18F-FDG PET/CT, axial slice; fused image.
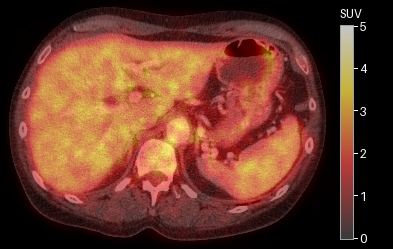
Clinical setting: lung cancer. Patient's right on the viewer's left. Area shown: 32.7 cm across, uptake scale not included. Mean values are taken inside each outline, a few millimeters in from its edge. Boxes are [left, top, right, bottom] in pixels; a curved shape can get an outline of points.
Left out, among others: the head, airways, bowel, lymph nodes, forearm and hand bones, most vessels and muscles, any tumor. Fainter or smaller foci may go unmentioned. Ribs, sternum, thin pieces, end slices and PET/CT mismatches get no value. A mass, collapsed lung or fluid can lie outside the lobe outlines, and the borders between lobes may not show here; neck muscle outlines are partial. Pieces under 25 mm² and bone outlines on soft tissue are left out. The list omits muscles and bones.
Abdominal level.
Left adrenal gland: [194, 139, 198, 150]. Right adrenal gland at [125, 134, 133, 162]. Liver [27, 33, 226, 192]: SUVmean 2.6. The spleen is at [196, 117, 300, 198], SUVmean 2.5. Stomach, [213, 37, 284, 147], SUVmean 1.7. Aorta [167, 119, 189, 144]: SUVmean 2.8. Inferior vena cava at [130, 116, 156, 131]. The portal and splenic vein is at [127, 60, 159, 76] and [91, 103, 119, 113] and [130, 91, 141, 102].